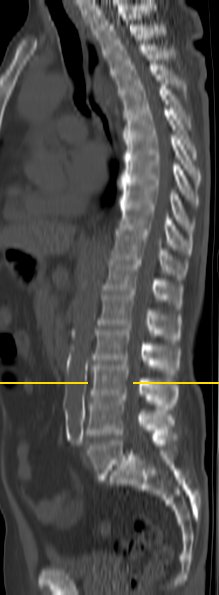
Sagittal CT along the spine; the yellow line, broken over the vertebra, marks the level of the next picture.
The line runs through the body of L3.
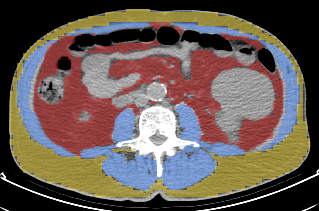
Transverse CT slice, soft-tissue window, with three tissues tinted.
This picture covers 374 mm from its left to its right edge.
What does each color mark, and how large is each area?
Red: visceral fat, 164 cm²
Blue: skeletal muscle, 121 cm²
Yellow: subcutaneous fat, 155 cm²